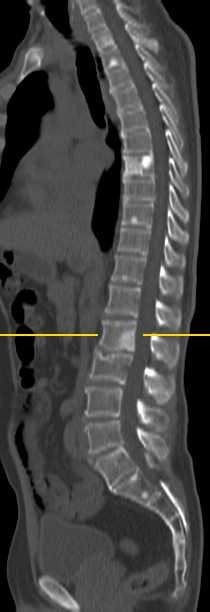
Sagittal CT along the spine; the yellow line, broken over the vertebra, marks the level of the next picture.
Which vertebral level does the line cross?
The slice is at L2.
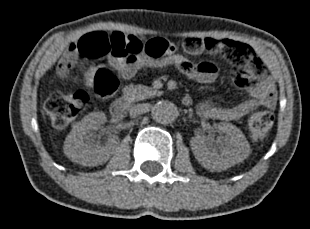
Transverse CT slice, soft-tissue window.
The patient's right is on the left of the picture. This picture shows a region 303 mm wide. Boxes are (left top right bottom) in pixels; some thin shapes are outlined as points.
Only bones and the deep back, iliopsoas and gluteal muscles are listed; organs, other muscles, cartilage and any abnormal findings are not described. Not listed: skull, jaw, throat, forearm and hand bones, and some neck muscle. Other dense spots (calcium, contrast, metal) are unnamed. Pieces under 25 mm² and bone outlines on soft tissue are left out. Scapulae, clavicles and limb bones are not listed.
| Structure | Location |
|---|---|
| L2 vertebra | (113 128 188 182) |
| left 10th rib | (281 100 284 108) |
| left 11th rib | (265 143 275 157) |
| left 12th rib | (233 175 243 179) |
| right 11th rib | (31 118 37 130) |
| left deep back muscles | (155 181 226 210) |
| right deep back muscles | (68 178 146 207) |
| left psoas | (175 137 190 170) |
| right psoas | (111 138 129 167) |